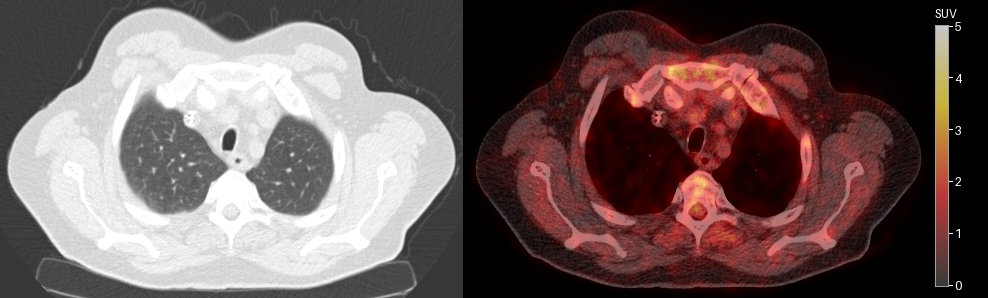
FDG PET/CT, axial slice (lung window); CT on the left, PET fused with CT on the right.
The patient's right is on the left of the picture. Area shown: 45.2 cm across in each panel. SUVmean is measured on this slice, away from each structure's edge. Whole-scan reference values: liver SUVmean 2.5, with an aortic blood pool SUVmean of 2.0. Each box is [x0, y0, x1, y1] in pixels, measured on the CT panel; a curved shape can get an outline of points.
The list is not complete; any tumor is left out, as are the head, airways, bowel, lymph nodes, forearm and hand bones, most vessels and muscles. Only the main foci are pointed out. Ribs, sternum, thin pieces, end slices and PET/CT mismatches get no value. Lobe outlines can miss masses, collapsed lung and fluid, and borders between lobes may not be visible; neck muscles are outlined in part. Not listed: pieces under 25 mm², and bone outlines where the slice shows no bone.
The slice passes through the chest.
[{"structure": "left upper lobe", "location": "[247, 114, 332, 215]", "uptake": "SUVmean 0.5, well below the liver"}, {"structure": "right upper lobe", "location": "[119, 93, 227, 213]", "uptake": "SUVmean 0.5, well below the liver"}, {"structure": "left deep back muscles", "location": "[237, 224, 273, 250]", "uptake": "SUVmean 1.8"}, {"structure": "right deep back muscles", "location": "[185, 222, 226, 252]", "uptake": "SUVmean 1.3"}, {"structure": "left clavicle", "location": "[254, 87, 267, 99]"}, {"structure": "right clavicle", "location": "[197, 86, 215, 107]", "uptake": "SUVmean 1.8"}, {"structure": "left scapula", "location": "outline 386,162 392,162 396,170 384,180 378,202 360,226 359,232 367,244 357,248 347,241 331,241 303,253 316,236 343,235 355,228 377,198 377,169", "uptake": "SUVmean 1.1"}, {"structure": "right scapula", "location": "outline 67,162 81,167 84,197 95,215 115,233 142,234 155,255 135,241 116,241 104,248 99,246 105,230 82,200 78,181 64,172", "uptake": "SUVmean 1.2"}, {"structure": "sternum", "location": "[196, 62, 264, 89]"}, {"structure": "vertebrae (parts of two levels)", "location": "[214, 171, 250, 190] and outline 219,191 244,194 249,209 266,216 269,223 255,218 247,220 233,233 230,241 227,231 210,218 216,212", "uptake": "SUVmean 1.7"}, {"structure": "right ribs", "location": "[157, 71, 189, 106] and outline 137,79 138,84 129,113 114,144 114,122 131,85 and [206, 190, 214, 202] and [127, 205, 167, 224]"}, {"structure": "left ribs", "location": "[274, 68, 310, 116] and [334, 136, 343, 179] and [249, 190, 267, 209] and [296, 207, 333, 226]"}]